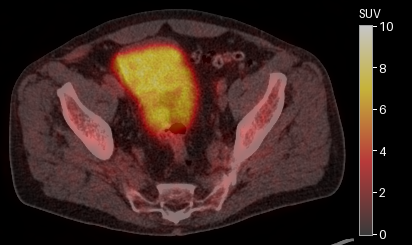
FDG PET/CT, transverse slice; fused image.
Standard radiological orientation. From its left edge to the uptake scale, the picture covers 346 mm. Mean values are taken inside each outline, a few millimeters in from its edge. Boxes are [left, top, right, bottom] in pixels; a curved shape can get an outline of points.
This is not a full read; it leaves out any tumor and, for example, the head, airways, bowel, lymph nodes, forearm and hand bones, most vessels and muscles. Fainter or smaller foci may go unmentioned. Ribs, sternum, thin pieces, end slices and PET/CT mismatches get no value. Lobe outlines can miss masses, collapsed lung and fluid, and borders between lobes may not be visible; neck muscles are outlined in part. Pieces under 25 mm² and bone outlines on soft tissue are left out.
Pelvic level.
The urinary bladder is at [123, 39, 183, 95], peak SUV 7.9 in this picture. The left iliac artery is at [217, 78, 226, 91]. The right external iliac artery is at [103, 74, 114, 82]. The left iliac vein is at [218, 92, 226, 108]. Right iliac vein at [112, 82, 123, 96]. The left deep back muscles are at [197, 214, 205, 219]. Left gluteus maximus, outline 321,151 322,168 313,181 271,191 233,213 224,213 224,203 260,175 300,155, SUVmean 0.7. The right gluteus maximus is at [29, 157, 134, 219], SUVmean 0.7. Left gluteus medius [255, 77, 325, 168]: SUVmean 0.8. Right gluteus medius, [21, 92, 68, 162], SUVmean 0.7. Left gluteus minimus, outline 297,74 307,78 299,107 279,136 270,144 264,144 264,138 288,104 289,82, SUVmean 0.9. Right gluteus minimus outline 41,85 53,89 63,122 79,137 88,153 70,147 52,127 41,101: SUVmean 0.7. Left iliopsoas, [226, 52, 288, 114], SUVmean 0.8. Right iliopsoas, [50, 66, 114, 117], SUVmean 0.8. Left ilium, outline 274,72 285,75 279,116 256,150 237,166 236,181 227,187 226,175 232,170 238,123 266,93, SUVmean 2.0. Right ilium [58, 83, 113, 159]: SUVmean 1.9. Sacrum [126, 177, 226, 222]: SUVmean 1.2.
Increased uptake in or close to the urinary bladder lies at [113, 46, 196, 132]; peak SUV 8.1 in this picture.